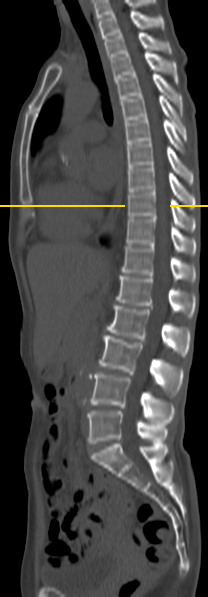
The yellow line on this side view shows where the following axial slice lies.
The slice is at T10.
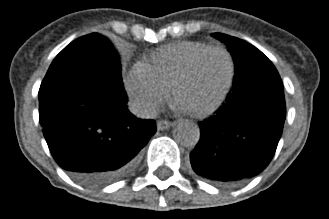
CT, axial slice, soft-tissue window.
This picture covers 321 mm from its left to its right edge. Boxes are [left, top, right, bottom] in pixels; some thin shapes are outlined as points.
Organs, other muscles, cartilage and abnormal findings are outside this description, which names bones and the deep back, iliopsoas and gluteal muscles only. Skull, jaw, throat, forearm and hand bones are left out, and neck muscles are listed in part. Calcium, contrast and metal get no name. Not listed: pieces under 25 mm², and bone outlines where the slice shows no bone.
The part of T9 is at [161, 196, 164, 205]. T10 vertebra: [133, 137, 192, 192]. Left 5th rib at [250, 40, 275, 61]. The left 6th rib is at [284, 79, 293, 93]. Left 7th rib at [288, 108, 293, 124]. The left 8th rib is at [274, 140, 283, 159]. Left 9th rib at [231, 177, 260, 195]. The left 10th rib is at [197, 180, 216, 193]. Right 5th rib at [48, 37, 72, 59]. Right 6th rib at [33, 82, 39, 96]. The right 7th rib is at [33, 109, 38, 125]. Right 8th rib at [42, 140, 49, 156]. Right 9th rib: [57, 169, 83, 188]. The right 10th rib is at [105, 180, 124, 192]. Sternum at [143, 29, 167, 41]. Left deep back muscles: [167, 189, 212, 204]. The right deep back muscles are at [117, 188, 156, 204].